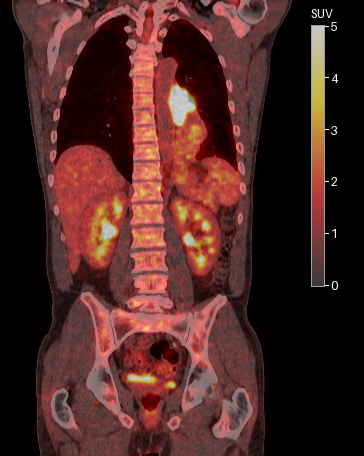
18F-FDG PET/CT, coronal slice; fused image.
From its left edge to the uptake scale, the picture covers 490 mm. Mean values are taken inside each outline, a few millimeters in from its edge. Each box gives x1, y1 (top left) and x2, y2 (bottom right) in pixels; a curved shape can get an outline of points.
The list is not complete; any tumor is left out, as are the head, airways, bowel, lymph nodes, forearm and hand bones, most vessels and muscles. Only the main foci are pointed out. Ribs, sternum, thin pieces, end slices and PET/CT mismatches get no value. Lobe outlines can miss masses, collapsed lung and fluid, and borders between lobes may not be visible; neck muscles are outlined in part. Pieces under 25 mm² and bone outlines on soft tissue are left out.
The plane lies in the back part of the trunk.
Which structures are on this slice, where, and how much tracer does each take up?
Left kidney x1=171 y1=197 x2=220 y2=275: SUVmean 2.3, above the liver. Right kidney x1=80 y1=190 x2=126 y2=267: SUVmean 2.2, above the liver. Liver x1=54 y1=146 x2=123 y2=271: SUVmean 1.6. The left lower lobe is at x1=227 y1=160 x2=236 y2=170. The right lower lobe is at x1=55 y1=77 x2=131 y2=181, SUVmean 0.4, well below the liver. Left upper lobe, x1=162 y1=21 x2=234 y2=159, SUVmean 0.4, well below the liver. The right upper lobe is at x1=70 y1=19 x2=129 y2=80, SUVmean 0.3, well below the liver. Pancreas at x1=211 y1=205 x2=215 y2=209. The spleen is at x1=177 y1=160 x2=238 y2=205, SUVmean 2.0, above the liver. The stomach is at x1=176 y1=173 x2=196 y2=187, SUVmean 2.1, above the liver. The aorta is at x1=155 y1=58 x2=176 y2=164, SUVmean 1.2, below the liver. The right gluteus maximus is at x1=45 y1=342 x2=57 y2=380 and x1=63 y1=445 x2=74 y2=455, SUVmean 0.5. Left gluteus medius, x1=213 y1=304 x2=252 y2=384, SUVmean 0.6. Right gluteus medius, x1=52 y1=298 x2=90 y2=387, SUVmean 0.5. Left gluteus minimus outline 210,343 212,343 217,359 229,379 229,386 222,384 211,361 208,352: SUVmean 0.7. Right gluteus minimus at x1=79 y1=366 x2=88 y2=384 and x1=89 y1=347 x2=93 y2=357. Left psoas, x1=164 y1=212 x2=191 y2=303, SUVmean 0.6. Left iliopsoas at x1=194 y1=302 x2=203 y2=309. Right psoas x1=109 y1=220 x2=129 y2=295: SUVmean 0.6. The left ilium and acetabulum are at x1=181 y1=295 x2=226 y2=412, SUVmean 0.9. The left inferior pubic (ischiopubic) ramus and ischium are at x1=167 y1=415 x2=179 y2=429, SUVmean 1.2. The right ilium, acetabulum and ischium are at outline 84,291 89,291 108,310 109,326 111,327 112,341 115,348 109,353 107,363 111,378 114,381 119,410 131,418 130,427 123,425 118,415 99,401 86,384 87,377 96,361 96,332 94,331 92,315 86,304 80,299 80,293, SUVmean 1.1. Sacrum, x1=110 y1=308 x2=190 y2=346, SUVmean 1.4. Left clavicle at x1=201 y1=0 x2=209 y2=5. Right clavicle at x1=66 y1=0 x2=87 y2=7 and x1=60 y1=0 x2=64 y2=1. The left femur is at x1=213 y1=388 x2=251 y2=440 and x1=200 y1=381 x2=214 y2=399, SUVmean 0.5. The right femur is at x1=51 y1=388 x2=75 y2=429, SUVmean 0.3. The left humerus is at x1=237 y1=0 x2=266 y2=23, SUVmean 0.4. The left scapula is at x1=213 y1=2 x2=249 y2=37, SUVmean 1.2. The right scapula is at outline 77,6 80,11 80,18 78,22 72,23 62,32 54,65 49,74 48,43 54,33 55,19 60,11 73,13 and x1=37 y1=0 x2=52 y2=5, SUVmean 1.0. Vertebrae (parts of 18 levels) x1=157 y1=0 x2=162 y2=1 and x1=153 y1=0 x2=176 y2=14 and x1=139 y1=2 x2=147 y2=14 and x1=126 y1=6 x2=143 y2=23 and x1=153 y1=13 x2=168 y2=23 and x1=136 y1=24 x2=142 y2=35 and x1=151 y1=26 x2=157 y2=44 and x1=133 y1=43 x2=156 y2=61 and x1=131 y1=62 x2=153 y2=76 and x1=132 y1=77 x2=152 y2=91 and x1=132 y1=94 x2=153 y2=108 and x1=133 y1=109 x2=154 y2=125 and x1=133 y1=126 x2=156 y2=142 and x1=133 y1=143 x2=158 y2=159 and x1=132 y1=163 x2=160 y2=179 and x1=131 y1=182 x2=161 y2=200 and x1=130 y1=205 x2=163 y2=224 and x1=130 y1=227 x2=165 y2=247 and x1=130 y1=251 x2=167 y2=271 and x1=134 y1=274 x2=167 y2=292 and x1=126 y1=295 x2=172 y2=311: SUVmean 2.1. Right ribs at outline 116,8 124,8 125,12 116,14 115,16 110,16 107,20 104,20 94,27 102,15 105,15 110,11 114,11 and x1=124 y1=26 x2=131 y2=31 and x1=126 y1=39 x2=135 y2=48 and x1=77 y1=41 x2=85 y2=53 and x1=129 y1=56 x2=132 y2=63 and x1=65 y1=68 x2=71 y2=80 and x1=60 y1=88 x2=65 y2=98 and x1=53 y1=109 x2=59 y2=121 and x1=51 y1=131 x2=56 y2=143 and x1=51 y1=150 x2=55 y2=160 and x1=48 y1=175 x2=52 y2=187 and x1=54 y1=205 x2=58 y2=215 and x1=61 y1=233 x2=64 y2=239. Left ribs at x1=177 y1=4 x2=187 y2=14 and x1=168 y1=15 x2=177 y2=20 and x1=158 y1=28 x2=165 y2=37 and x1=201 y1=30 x2=211 y2=40 and x1=155 y1=41 x2=161 y2=52 and x1=218 y1=56 x2=224 y2=67 and x1=226 y1=81 x2=231 y2=91 and x1=228 y1=101 x2=234 y2=113 and x1=232 y1=126 x2=238 y2=136 and x1=237 y1=143 x2=242 y2=155 and x1=238 y1=161 x2=243 y2=174 and x1=240 y1=184 x2=245 y2=192 and x1=238 y1=212 x2=241 y2=222.
Increased uptake in or close to the left kidney lies at x1=184 y1=235 x2=195 y2=245, x1=197 y1=255 x2=203 y2=264 and x1=203 y1=221 x2=207 y2=228; brightest of these: peak above SUV 5, the top of the scale. On PET there is increased uptake at x1=98 y1=246 x2=101 y2=254, x1=101 y1=221 x2=115 y2=239 and x1=115 y1=205 x2=120 y2=211, in or next to the right kidney (highest among them: peak above SUV 5, the top of the scale).
An area of increased uptake lies in the chest, left of the midline, next to the aorta and the left upper lobe, covering x1=169 y1=84 x2=195 y2=125; peak above SUV 5, the top of the scale. There is a focus of increased uptake in the chest, left of the midline (peak SUV 3.7 in this picture), at x1=188 y1=124 x2=200 y2=142.
There is increased uptake at x1=128 y1=375 x2=152 y2=380 and x1=169 y1=383 x2=173 y2=386 (brightest of these: peak above SUV 5, the top of the scale).